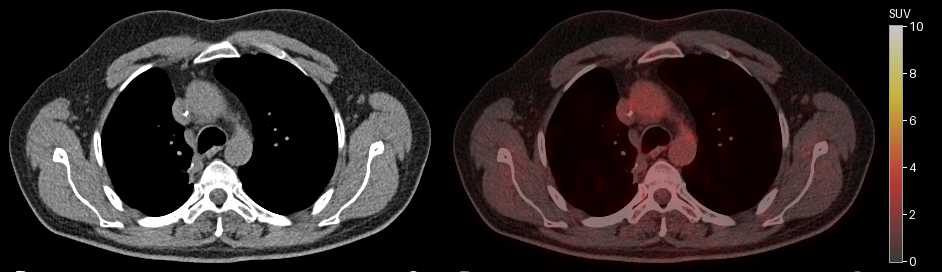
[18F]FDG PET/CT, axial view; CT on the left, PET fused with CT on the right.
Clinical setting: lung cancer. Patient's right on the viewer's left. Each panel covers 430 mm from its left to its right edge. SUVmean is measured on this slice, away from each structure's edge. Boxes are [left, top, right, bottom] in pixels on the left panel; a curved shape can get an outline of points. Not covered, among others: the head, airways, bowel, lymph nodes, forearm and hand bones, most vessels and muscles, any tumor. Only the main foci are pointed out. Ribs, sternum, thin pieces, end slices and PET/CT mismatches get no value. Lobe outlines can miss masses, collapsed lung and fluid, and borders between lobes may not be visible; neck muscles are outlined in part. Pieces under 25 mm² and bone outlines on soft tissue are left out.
The slice passes through the chest.
[{"structure": "left lower lobe", "location": "[239, 158, 327, 213]", "uptake": "SUVmean 0.5"}, {"structure": "right lower lobe", "location": "[105, 146, 189, 216]", "uptake": "SUVmean 0.5"}, {"structure": "left upper lobe", "location": "[216, 55, 336, 179]", "uptake": "SUVmean 0.4"}, {"structure": "right upper lobe", "location": "[102, 69, 192, 170]", "uptake": "SUVmean 0.4"}, {"structure": "aorta", "location": "[186, 83, 225, 117] and [225, 127, 253, 165]", "uptake": "SUVmean 1.9"}, {"structure": "left deep back muscles", "location": "[223, 214, 258, 239]", "uptake": "SUVmean 1.1"}, {"structure": "right deep back muscles", "location": "[180, 214, 213, 237]", "uptake": "SUVmean 0.9"}, {"structure": "left scapula", "location": "outline 379,141 383,145 383,150 372,158 368,179 363,189 339,213 337,222 321,224 335,215 360,189 366,176 370,147"}, {"structure": "right scapula", "location": "outline 57,148 66,154 70,179 79,195 104,220 118,222 120,226 101,225 97,214 77,197 69,183 66,167 61,162 53,160 53,153"}, {"structure": "sternum", "location": "[196, 42, 237, 61]"}, {"structure": "vertebrae (parts of two levels)", "location": "[200, 161, 236, 186] and outline 213,186 216,186 209,190 207,196 218,211 206,208 192,222 185,222 183,218 188,210 203,199 206,187 and outline 223,187 230,187 232,196 239,203 244,204 255,215 255,219 248,222 235,209 229,206 223,208 223,204 228,199 228,192 and [216, 217, 221, 236]", "uptake": "SUVmean 1.4"}, {"structure": "right ribs", "location": "[120, 64, 150, 91] and [94, 133, 101, 165] and outline 197,184 201,188 199,198 178,220 156,226 140,223 145,218 164,217 179,209 194,193 and [105, 187, 122, 209]"}, {"structure": "left ribs", "location": "[277, 52, 306, 74] and [336, 112, 342, 148] and outline 237,183 253,202 284,218 287,223 273,223 258,218 236,196 234,189 and [313, 190, 332, 213]"}]